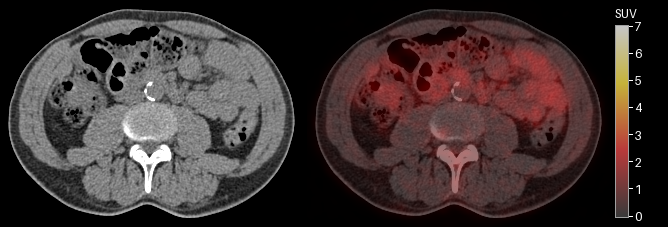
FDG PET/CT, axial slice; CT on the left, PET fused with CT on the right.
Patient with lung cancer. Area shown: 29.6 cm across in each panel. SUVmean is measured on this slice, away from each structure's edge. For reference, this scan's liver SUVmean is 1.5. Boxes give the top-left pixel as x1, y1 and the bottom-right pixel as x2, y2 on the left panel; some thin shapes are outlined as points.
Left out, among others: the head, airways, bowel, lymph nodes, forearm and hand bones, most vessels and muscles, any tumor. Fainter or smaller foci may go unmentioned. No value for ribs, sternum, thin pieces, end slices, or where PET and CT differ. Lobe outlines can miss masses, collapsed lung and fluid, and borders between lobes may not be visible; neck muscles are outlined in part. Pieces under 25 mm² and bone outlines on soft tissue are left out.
The slice passes through the abdomen.
Structures:
Liver: x1=56 y1=63 x2=71 y2=77
Aorta: x1=144 y1=81 x2=163 y2=97; mean SUV 1.1, below the liver
IVC: x1=129 y1=91 x2=141 y2=99
Left paraspinal muscles: x1=156 y1=161 x2=214 y2=204; mean SUV 0.4
Right paraspinal muscles: x1=85 y1=161 x2=143 y2=202; mean SUV 0.5
Left psoas muscle: x1=178 y1=108 x2=209 y2=153; mean SUV 0.6
Right psoas muscle: x1=84 y1=106 x2=123 y2=148; mean SUV 0.6
Vertebrae (parts of two levels): x1=130 y1=145 x2=138 y2=156 and x1=161 y1=145 x2=171 y2=159 and outline 159,149 168,159 159,160 154,166 151,187 149,191 145,191 144,168 133,155 136,151 141,151 149,158; mean SUV 1.1